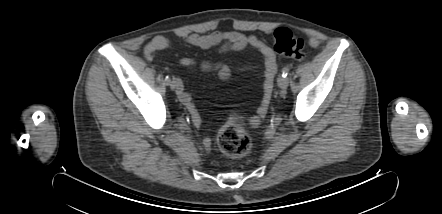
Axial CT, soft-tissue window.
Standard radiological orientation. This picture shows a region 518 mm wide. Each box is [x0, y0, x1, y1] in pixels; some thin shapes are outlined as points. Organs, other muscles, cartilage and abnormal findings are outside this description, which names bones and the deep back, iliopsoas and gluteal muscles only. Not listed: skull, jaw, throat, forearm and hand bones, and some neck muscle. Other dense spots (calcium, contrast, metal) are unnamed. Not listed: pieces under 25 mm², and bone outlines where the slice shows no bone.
Pelvic level.
[{"structure": "left iliac bone", "location": "outline 342,39 348,45 341,53 329,91 309,118 299,120 296,116 299,93 319,76"}, {"structure": "right iliac bone", "location": "outline 107,44 159,95 165,113 160,127 153,127 147,122 128,97 109,60 98,51"}, {"structure": "sacrum", "location": "[213, 173, 245, 188] and [249, 166, 264, 177] and [193, 171, 211, 178]"}, {"structure": "left gluteus maximus", "location": "[265, 120, 356, 184]"}, {"structure": "right gluteus maximus", "location": "[104, 130, 193, 188]"}, {"structure": "left gluteus medius", "location": "outline 355,64 362,78 362,97 356,119 309,133 308,129 343,92 348,72"}, {"structure": "right gluteus medius", "location": "[87, 71, 145, 134]"}, {"structure": "left gluteus minimus", "location": "outline 345,54 350,56 354,64 347,72 336,98 319,113 321,104 333,86 339,62"}, {"structure": "right gluteus minimus", "location": "outline 103,60 139,111 141,120 128,111 110,89 101,69"}, {"structure": "left iliopsoas muscle", "location": "[290, 43, 336, 89]"}, {"structure": "right iliopsoas muscle", "location": "[127, 57, 164, 93]"}]